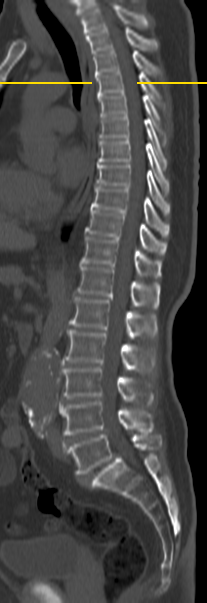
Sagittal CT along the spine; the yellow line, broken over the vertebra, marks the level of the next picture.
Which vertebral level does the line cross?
The line crosses the T4 vertebral body.
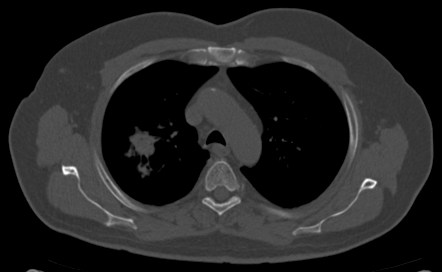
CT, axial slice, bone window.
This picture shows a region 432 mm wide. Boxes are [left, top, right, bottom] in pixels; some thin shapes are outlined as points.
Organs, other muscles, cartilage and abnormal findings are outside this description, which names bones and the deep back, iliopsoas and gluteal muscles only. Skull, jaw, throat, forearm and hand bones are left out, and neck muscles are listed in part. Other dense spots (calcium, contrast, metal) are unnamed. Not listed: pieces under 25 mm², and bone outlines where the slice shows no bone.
T4 vertebra at [205, 160, 238, 191] and [202, 197, 239, 214]. The left 3rd rib is at [282, 57, 318, 74]. The left 4th rib is at [344, 95, 356, 163]. Left 5th rib at [270, 210, 287, 216]. Right 3rd rib at [111, 60, 152, 92]. The right 4th rib is at outline 96,157 113,185 131,203 146,211 130,208 114,196 100,176. Sternum at [205, 46, 242, 65]. The left scapula is at outline 365,178 375,180 376,184 374,187 362,190 355,201 342,213 326,218 321,224 320,231 299,231 293,233 299,226 315,225 330,215 346,208 355,197. The right scapula is at outline 64,165 76,167 80,187 89,198 114,215 133,219 136,226 125,223 107,225 107,215 83,195 75,176 62,172. Left deep back muscles: [225, 207, 261, 229]. The right deep back muscles are at [177, 207, 215, 229].